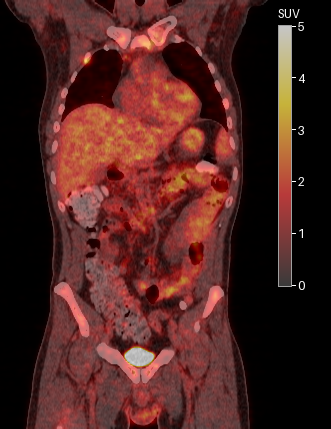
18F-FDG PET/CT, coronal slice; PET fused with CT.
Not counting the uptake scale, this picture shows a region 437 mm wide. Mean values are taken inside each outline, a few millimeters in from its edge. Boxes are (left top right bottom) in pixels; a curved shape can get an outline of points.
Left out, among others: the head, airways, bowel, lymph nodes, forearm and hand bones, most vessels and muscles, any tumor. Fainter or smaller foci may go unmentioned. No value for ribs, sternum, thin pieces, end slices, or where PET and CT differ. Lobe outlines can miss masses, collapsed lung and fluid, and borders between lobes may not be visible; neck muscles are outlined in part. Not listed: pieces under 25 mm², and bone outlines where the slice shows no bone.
The plane lies in the middle of the trunk.
| Structure | Location | Uptake |
|---|---|---|
| urinary bladder | (124 348 154 366) | peak above SUV 5, the top of the scale |
| gallbladder | (85 167 104 183) | SUVmean 1.6, below the liver |
| liver | (53 105 175 196) | SUVmean 2.2 |
| left lower lobe | (207 114 226 130) | - |
| right lower lobe | (62 109 72 119) | - |
| right middle lobe | (65 81 116 108) | SUVmean 0.6, well below the liver |
| left upper lobe | (163 43 224 117) | SUVmean 0.5, well below the liver |
| right upper lobe | (76 51 121 81) | SUVmean 0.5, well below the liver |
| pancreas | (127 170 151 192) and (163 169 177 175) | SUVmean 1.6, below the liver |
| spleen | (215 133 231 164) | SUVmean 1.8, below the liver |
| stomach | (178 127 203 156) | SUVmean 2.2, similar to the liver |
| myocardium | outline 163,82 182,82 195,94 198,99 198,111 188,123 172,125 158,119 152,108 151,99 156,101 160,110 168,118 177,122 184,120 193,108 191,97 182,87 172,87 163,93 158,91 159,84 | SUVmean 2.0, similar to the liver |
| right atrium | (112 77 146 119) | SUVmean 1.4, below the liver |
| left ventricle | (152 88 192 121) | SUVmean 2.0, similar to the liver |
| right ventricle | (143 99 159 121) | - |
| aorta | (130 60 149 91) | SUVmean 1.6, below the liver |
| left iliac artery | (169 318 175 329) | - |
| right iliac artery | (105 320 111 327) | - |
| left external iliac or femoral vein | (168 324 176 344) | - |
| right external iliac or femoral vein | (107 328 112 338) | - |
| portal and splenic vein | (149 170 159 177) | - |
| main pulmonary artery | (150 66 165 83) | SUVmean 1.5, below the liver |
| right gluteus medius | (51 311 61 338) | - |
| left gluteus minimus | (213 302 219 314) | - |
| right gluteus minimus | (60 298 73 334) | SUVmean 0.7 |
| left iliopsoas | (174 298 207 377) | SUVmean 0.9 |
| right iliopsoas | (77 298 104 340) and (72 363 92 381) | SUVmean 0.9 |
| left pubic bone | outline 161,350 173,350 173,353 170,359 160,364 149,379 143,383 141,369 153,362 | SUVmean 1.5 |
| left ilium | (203 285 223 316) and (195 322 198 331) | SUVmean 1.8 |
| right hip bone | outline 100,343 114,348 126,362 139,369 139,381 137,383 134,383 116,362 107,361 99,355 97,347 | SUVmean 1.4 |
| right ilium | outline 62,281 70,288 76,304 86,320 88,326 87,336 81,334 79,322 74,316 69,303 62,295 54,291 54,287 | SUVmean 1.6 |
| left clavicle | (147 15 175 46) | SUVmean 1.6 |
| right clavicle | (107 26 129 48) | SUVmean 1.6 |
| right femur | (57 425 61 428) | - |
| sternum | (130 36 150 48) | - |
| right ribs | (104 45 106 50) and (84 52 89 63) and (71 73 76 81) and (62 88 66 96) and (58 105 64 113) and (54 122 57 132) and (52 141 56 151) and (51 170 54 183) and (58 200 64 211) | - |
| left ribs | (175 36 182 42) and (196 47 200 55) and (208 64 212 72) and (214 81 219 91) and (222 99 228 108) and (227 118 231 128) and (230 137 233 147) and (233 167 236 179) and (225 197 231 205) | - |